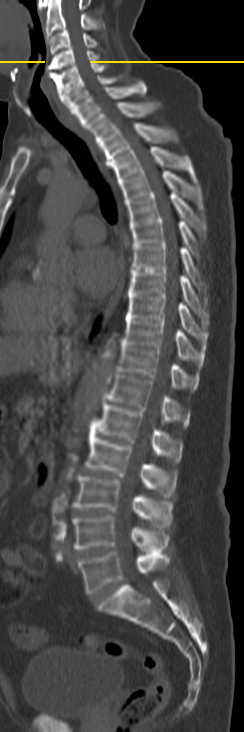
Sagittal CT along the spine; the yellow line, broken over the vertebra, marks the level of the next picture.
Level: C4.
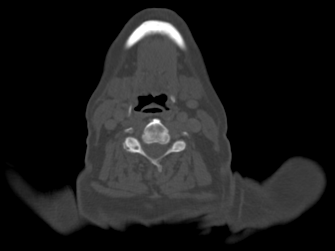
Transverse CT slice, bone window.
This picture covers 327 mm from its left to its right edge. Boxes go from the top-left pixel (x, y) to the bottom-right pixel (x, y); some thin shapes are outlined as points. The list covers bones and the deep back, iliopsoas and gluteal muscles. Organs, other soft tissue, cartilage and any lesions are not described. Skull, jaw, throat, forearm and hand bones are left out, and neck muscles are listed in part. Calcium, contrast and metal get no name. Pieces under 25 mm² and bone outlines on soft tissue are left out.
The C4 vertebra is at (142, 120) to (168, 143) and (123, 143) to (145, 155) and (166, 144) to (185, 152) and (156, 164) to (161, 171) and (125, 127) to (131, 132). The part of C5 is at (123, 136) to (138, 145) and (174, 141) to (184, 145) and (149, 158) to (156, 163).